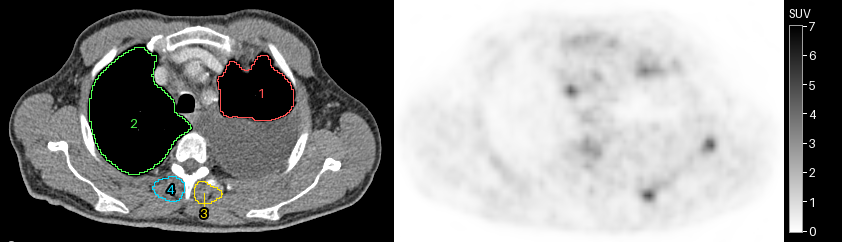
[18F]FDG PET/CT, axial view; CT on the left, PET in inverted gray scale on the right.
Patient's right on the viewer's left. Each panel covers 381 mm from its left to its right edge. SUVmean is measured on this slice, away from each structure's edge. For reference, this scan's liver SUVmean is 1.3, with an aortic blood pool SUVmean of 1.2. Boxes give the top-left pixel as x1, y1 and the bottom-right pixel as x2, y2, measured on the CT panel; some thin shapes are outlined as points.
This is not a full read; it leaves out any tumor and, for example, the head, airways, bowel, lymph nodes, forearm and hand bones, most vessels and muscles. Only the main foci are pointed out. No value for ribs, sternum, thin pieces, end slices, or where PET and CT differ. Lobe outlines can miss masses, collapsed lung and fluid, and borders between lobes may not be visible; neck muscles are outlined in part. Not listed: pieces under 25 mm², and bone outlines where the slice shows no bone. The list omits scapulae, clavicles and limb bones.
Thoracic level.
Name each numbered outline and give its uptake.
1: left upper lobe, SUVmean 0.5 outside the focus, well below the liver
2: right upper lobe, SUVmean 0.4, well below the liver
3: left deep back muscles, SUVmean 0.8
4: right deep back muscles, SUVmean 0.6
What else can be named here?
Sternum: x1=165 y1=26 x2=228 y2=49
Vertebrae (parts of two levels): x1=176 y1=134 x2=205 y2=162 and outline 173,166 182,170 186,175 200,174 204,170 208,170 208,173 205,176 198,177 192,183 188,197 186,197 184,180 173,173 and x1=198 y1=167 x2=206 y2=173 and x1=209 y1=181 x2=217 y2=185; SUVmean 2.1
Right ribs: x1=148 y1=39 x2=155 y2=51 and x1=92 y1=52 x2=114 y2=75 and x1=81 y1=118 x2=94 y2=155
Left ribs: x1=271 y1=47 x2=294 y2=84 and x1=286 y1=135 x2=305 y2=171
Focal uptake in the chest, left of the midline, at x1=248 y1=189 x2=260 y2=201: peak SUV 5.0 in this picture. There is a focus of increased uptake in the chest, near the midline, next to the right upper lobe (peak SUV 4.5 in this picture), at x1=172 y1=85 x2=183 y2=96. There is a focus of increased uptake in the chest, left of the midline (peak SUV 4.5 in this picture), at x1=309 y1=138 x2=321 y2=150. There is a focus of increased uptake in the left upper lobe (peak SUV 3.6 in this picture), at x1=245 y1=66 x2=263 y2=75.